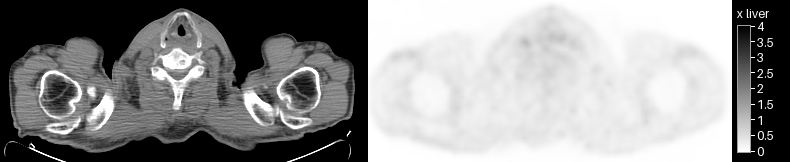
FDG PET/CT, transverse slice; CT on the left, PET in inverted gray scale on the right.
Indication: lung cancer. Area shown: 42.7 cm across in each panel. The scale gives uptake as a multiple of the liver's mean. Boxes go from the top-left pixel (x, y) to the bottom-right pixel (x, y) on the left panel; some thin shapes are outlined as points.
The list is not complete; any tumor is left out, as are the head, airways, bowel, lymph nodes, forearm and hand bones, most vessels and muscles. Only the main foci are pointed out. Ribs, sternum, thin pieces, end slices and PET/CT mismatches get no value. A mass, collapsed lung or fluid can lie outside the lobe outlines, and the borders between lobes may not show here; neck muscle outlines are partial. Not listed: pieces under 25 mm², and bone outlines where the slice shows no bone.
Lower neck.
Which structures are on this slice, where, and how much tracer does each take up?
Left deep back muscles (part) (185, 86) to (204, 111): mean uptake 0.4 times the liver's. Right deep back muscles (part) (149, 87) to (169, 109): mean uptake 0.3 times the liver's. Left clavicle, (245, 92) to (279, 124), mean uptake 0.2 times the liver's. Right clavicle (86, 95) to (112, 128): mean uptake 0.3 times the liver's. Left humerus (277, 67) to (320, 114): mean uptake 0.1 times the liver's. Right humerus, (39, 70) to (81, 119), mean uptake 0.1 times the liver's. Left scapula, (280, 108) to (310, 128), mean uptake 0.3 times the liver's. Right scapula (47, 117) to (78, 133) and (88, 88) to (94, 95): mean uptake 0.2 times the liver's. The cervical vertebrae (parts of two levels) are at (155, 49) to (203, 68) and outline (197, 66) (203, 68) (202, 73) (185, 84) (180, 105) (177, 109) (174, 108) (175, 93) (172, 84) (165, 78) (154, 76) (151, 69) (158, 67) (172, 79) (179, 81), mean uptake 0.6 times the liver's.